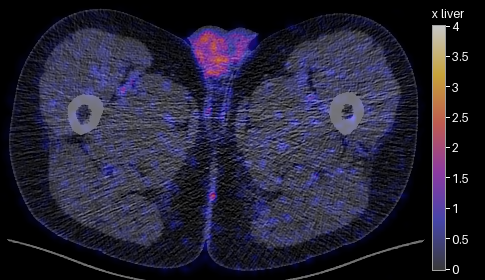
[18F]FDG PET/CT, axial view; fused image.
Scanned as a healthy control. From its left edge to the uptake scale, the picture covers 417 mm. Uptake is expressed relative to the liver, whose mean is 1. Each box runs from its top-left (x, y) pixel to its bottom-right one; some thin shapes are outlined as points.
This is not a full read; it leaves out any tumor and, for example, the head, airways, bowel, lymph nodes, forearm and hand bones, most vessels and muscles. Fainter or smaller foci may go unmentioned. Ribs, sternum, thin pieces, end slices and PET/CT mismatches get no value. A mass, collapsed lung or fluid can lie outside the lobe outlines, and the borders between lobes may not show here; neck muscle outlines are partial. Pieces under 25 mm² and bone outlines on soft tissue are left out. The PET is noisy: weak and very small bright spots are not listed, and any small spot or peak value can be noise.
Upper thighs.
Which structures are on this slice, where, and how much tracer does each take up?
Structures:
Left gluteus maximus: (257, 153) to (365, 243); mean uptake 0.2 times the liver's
Right gluteus maximus: (52, 149) to (159, 240); mean uptake 0.2 times the liver's
Left femur: (329, 91) to (363, 134); mean uptake 0.2 times the liver's
Right femur: (67, 93) to (103, 134); mean uptake 0.2 times the liver's
There is a focus of increased uptake in the region below the hip bones, near the midline (peak uptake 2.7 times the liver's mean), at (212, 56) to (227, 64). A focus of increased uptake lies in the region below the hip bones, near the midline, at (200, 34) to (210, 41); peak uptake 2.5 times the liver's mean. A focus of increased uptake lies in the region below the hip bones, near the midline, at (211, 40) to (215, 52); peak uptake 2.4 times the liver's mean.